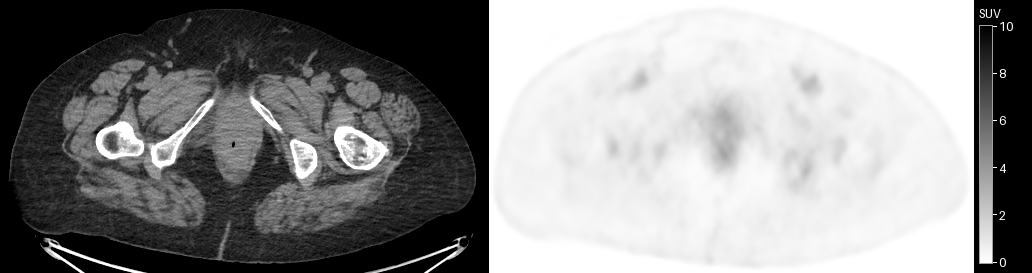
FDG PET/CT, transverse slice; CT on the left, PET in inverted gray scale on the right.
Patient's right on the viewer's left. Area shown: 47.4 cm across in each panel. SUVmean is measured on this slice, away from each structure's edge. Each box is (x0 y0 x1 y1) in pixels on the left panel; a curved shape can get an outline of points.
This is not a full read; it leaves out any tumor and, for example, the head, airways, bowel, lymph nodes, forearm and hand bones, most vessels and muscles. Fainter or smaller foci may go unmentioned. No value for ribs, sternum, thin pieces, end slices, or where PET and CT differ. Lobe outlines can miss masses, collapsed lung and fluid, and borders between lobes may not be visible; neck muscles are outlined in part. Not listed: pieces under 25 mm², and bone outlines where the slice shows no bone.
Pelvis.
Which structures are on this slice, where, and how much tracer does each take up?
| Structure | Location | Uptake |
|---|---|---|
| left gluteus maximus | (258 178 382 233) | mean SUV 0.6 |
| right gluteus maximus | (84 169 202 224) | mean SUV 0.6 |
| left iliopsoas muscle | (333 100 353 123) | mean SUV 0.7 |
| right iliopsoas muscle | (124 106 132 119) | - |
| left ischium | (290 139 316 178) | mean SUV 1.4 |
| left pubis | outline 249,93 269,111 281,132 272,128 245,100 | - |
| right ischiopubic ramus and ischium | outline 209,100 214,101 212,105 182,138 172,163 158,167 152,160 152,146 180,130 | mean SUV 1.2 |
| left femur | (334 125 386 169) | mean SUV 0.8 |
| right femur | (95 121 143 158) | mean SUV 0.9 |